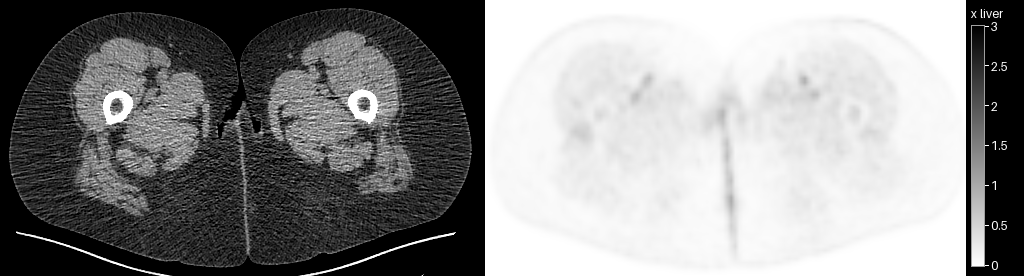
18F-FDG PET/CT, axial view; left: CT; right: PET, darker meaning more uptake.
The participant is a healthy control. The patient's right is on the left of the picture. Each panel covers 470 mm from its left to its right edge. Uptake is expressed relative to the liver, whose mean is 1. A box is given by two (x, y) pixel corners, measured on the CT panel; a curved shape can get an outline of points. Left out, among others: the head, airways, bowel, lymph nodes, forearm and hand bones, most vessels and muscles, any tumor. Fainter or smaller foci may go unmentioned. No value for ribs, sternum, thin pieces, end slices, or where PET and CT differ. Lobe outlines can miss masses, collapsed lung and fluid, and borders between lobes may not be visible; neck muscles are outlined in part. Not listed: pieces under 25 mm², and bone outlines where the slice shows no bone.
Upper thighs.
The left gluteus maximus is at (369, 145)-(399, 190), mean uptake 0.2 times the liver's. The right gluteus maximus is at (83, 148)-(143, 210), mean uptake 0.2 times the liver's. The left femur is at (348, 89)-(377, 122), mean uptake 0.3 times the liver's. Right femur, (103, 90)-(132, 124), mean uptake 0.3 times the liver's.